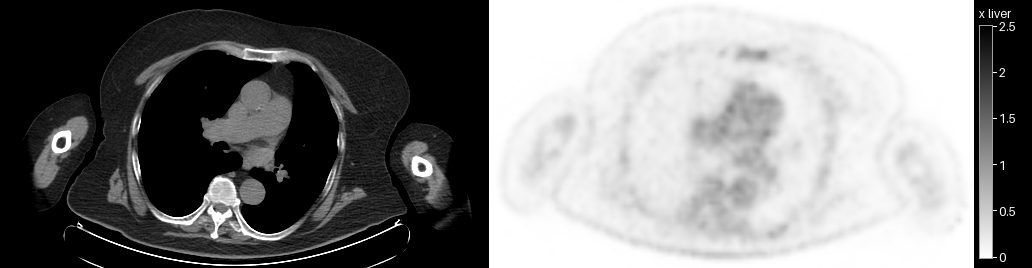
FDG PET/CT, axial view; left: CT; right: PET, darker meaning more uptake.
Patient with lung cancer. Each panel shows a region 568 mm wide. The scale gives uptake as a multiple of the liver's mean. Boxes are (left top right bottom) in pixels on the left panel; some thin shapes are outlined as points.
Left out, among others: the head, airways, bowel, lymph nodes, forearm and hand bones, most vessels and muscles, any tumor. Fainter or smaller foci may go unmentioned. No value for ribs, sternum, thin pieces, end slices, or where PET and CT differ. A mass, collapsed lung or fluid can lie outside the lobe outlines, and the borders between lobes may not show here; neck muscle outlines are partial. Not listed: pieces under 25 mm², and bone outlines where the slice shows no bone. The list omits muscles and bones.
The slice passes through the chest.
Outlined structures:
- Lower lobe of the left lung: (243 162 331 232); about 0.2 x liver
- Lower lobe of the right lung: (139 146 240 216); about 0.2 x liver
- Upper lobe of the left lung: (276 63 338 166); about 0.2 x liver
- Upper lobe of the right lung: (139 51 270 152); about 0.2 x liver
- Aorta: (240 81 268 109) and (239 177 265 204); about 0.8 x liver
- Pulmonary artery: (214 97 289 141); about 0.8 x liver